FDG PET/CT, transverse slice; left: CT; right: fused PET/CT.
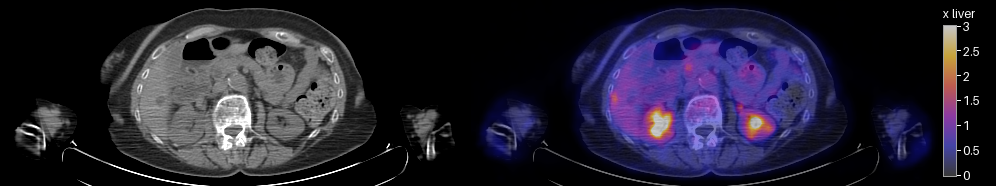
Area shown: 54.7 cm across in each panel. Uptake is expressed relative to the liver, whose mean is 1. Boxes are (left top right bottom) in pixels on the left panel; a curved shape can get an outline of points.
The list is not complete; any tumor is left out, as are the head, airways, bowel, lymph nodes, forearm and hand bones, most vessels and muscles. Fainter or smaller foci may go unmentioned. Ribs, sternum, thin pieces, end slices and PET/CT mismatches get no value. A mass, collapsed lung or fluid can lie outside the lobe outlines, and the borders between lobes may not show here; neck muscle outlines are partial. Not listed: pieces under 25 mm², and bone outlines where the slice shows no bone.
Abdominal level.
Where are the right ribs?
At (152 48 161 58) and (142 70 148 78) and (137 85 141 92) and (135 110 139 120) and (153 135 161 142).
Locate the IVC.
At (212 79 227 91).
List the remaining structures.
Left psoas muscle: (256 105 263 129)
Stomach with its contents: (211 38 228 54) and (269 77 281 88)
Right kidney: (170 105 202 142); about 2.2 x liver
Right paraspinal muscles: (179 146 232 166); about 0.5 x liver
Left kidney: (266 109 304 140); about 1.7 x liver
Pancreas: (205 56 268 86); about 1.0 x liver
Left paraspinal muscles: (241 141 288 166); about 0.4 x liver
Left ribs: (324 51 332 61) and (334 74 338 83) and (338 90 342 97) and (332 110 337 121) and (309 130 318 137)
Right psoas muscle: (205 120 211 135)
Vertebrae (parts of two levels): (214 95 261 148) and (237 139 243 145) and (225 142 230 148); about 0.9 x liver
Left humerus: (428 144 432 152)
Aorta: (228 73 247 90); about 0.9 x liver
Liver: (139 51 170 138) and (225 43 249 54); here 1.0 times the whole liver's mean
Increased uptake in or close to the left kidney lies at (277 115 293 132); peak above the display maximum of 3 x liver. On PET there is increased uptake at (178 110 200 137), in or next to the right kidney (peak above the display maximum of 3 x liver).